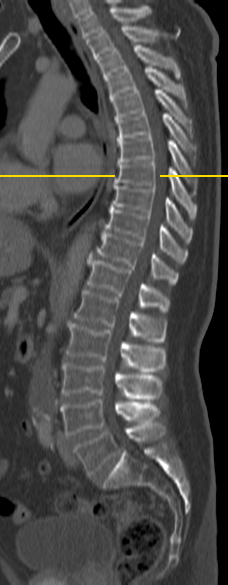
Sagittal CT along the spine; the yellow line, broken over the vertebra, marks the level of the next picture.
Level: T8.
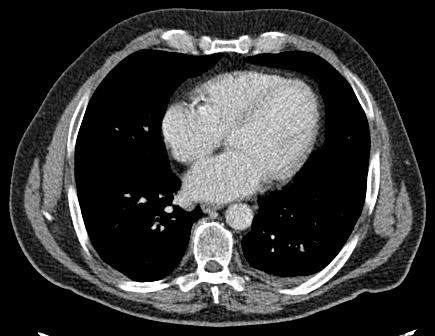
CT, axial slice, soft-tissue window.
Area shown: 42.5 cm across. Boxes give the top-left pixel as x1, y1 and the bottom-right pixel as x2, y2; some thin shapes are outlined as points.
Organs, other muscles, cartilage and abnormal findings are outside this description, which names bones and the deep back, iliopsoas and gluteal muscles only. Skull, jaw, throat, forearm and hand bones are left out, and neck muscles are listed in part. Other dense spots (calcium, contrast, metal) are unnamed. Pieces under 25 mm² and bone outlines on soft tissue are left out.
Part of T7 at x1=211 y1=285 x2=217 y2=301. T8 vertebra at x1=179 y1=222 x2=243 y2=291. Left 6th rib at outline 353,78 366,93 372,110 372,117 369,115 367,117 364,108 359,103 358,96 351,84. Left 7th rib: x1=365 y1=159 x2=378 y2=212. Left 8th rib: outline 351,241 355,241 354,248 346,260 317,288 300,294 279,291 295,289 323,272. The right 6th rib is at outline 85,96 86,107 76,133 73,151 68,155 68,133 71,121. The right 7th rib is at outline 70,190 80,208 87,238 84,246 89,254 77,237 71,217. The right 8th rib is at x1=122 y1=281 x2=168 y2=291. The sternum is at x1=204 y1=39 x2=248 y2=53. The left deep back muscles are at x1=221 y1=287 x2=270 y2=306. The right deep back muscles are at x1=161 y1=285 x2=209 y2=304.